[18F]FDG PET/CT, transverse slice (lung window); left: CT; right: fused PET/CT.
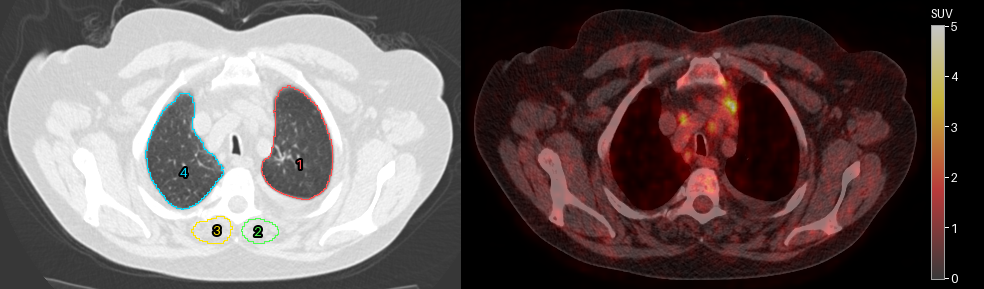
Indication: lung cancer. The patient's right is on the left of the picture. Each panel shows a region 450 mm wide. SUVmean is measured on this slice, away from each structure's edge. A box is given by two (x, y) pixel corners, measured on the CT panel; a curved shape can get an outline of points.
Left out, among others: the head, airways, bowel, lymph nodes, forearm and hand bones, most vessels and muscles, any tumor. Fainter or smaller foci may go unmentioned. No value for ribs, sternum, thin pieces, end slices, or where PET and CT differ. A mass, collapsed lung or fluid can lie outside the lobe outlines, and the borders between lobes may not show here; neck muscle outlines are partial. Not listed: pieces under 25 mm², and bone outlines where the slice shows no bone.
Chest.
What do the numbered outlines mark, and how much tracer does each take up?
1: left upper lobe, SUVmean 0.4
2: left deep back muscles, SUVmean 0.5
3: right deep back muscles, SUVmean 0.5
4: right upper lobe, SUVmean 0.4
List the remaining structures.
Left scapula: outline (390, 162) (394, 163) (394, 172) (382, 184) (371, 214) (375, 228) (367, 233) (338, 230) (322, 241) (329, 229) (356, 219) (368, 209) (376, 193) (378, 173); SUVmean 0.8
Right scapula: outline (81, 148) (93, 155) (105, 192) (124, 208) (133, 210) (143, 227) (107, 205) (100, 207) (96, 225) (85, 219) (86, 179) (73, 160); SUVmean 0.7
Sternum: (213, 53)-(258, 87)
Vertebra: (202, 170)-(260, 223); SUVmean 1.7
Right ribs: outline (181, 73) (184, 83) (167, 96) (153, 119) (138, 158) (134, 157) (134, 139) (156, 102) and (210, 188)-(219, 200) and outline (141, 189) (154, 202) (176, 215) (187, 216) (196, 212) (200, 207) (201, 211) (190, 217) (162, 217) (148, 206)
Left ribs: outline (298, 72) (326, 105) (337, 127) (341, 146) (333, 138) (332, 130) (318, 102) (296, 81) and (308, 184)-(340, 217)
A focus of increased uptake lies in the chest, left of the midline, next to the left upper lobe, at (260, 98)-(271, 113); peak SUV 4.9 in this picture.